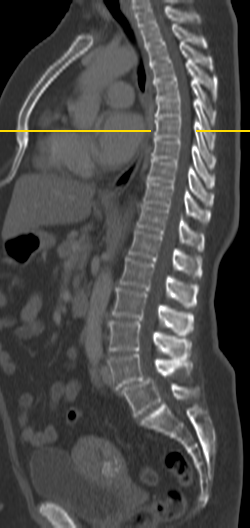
The yellow line on this side view shows where the following axial slice lies.
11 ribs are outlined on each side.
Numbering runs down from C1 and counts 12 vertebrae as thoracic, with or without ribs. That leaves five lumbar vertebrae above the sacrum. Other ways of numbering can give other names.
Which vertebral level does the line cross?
The line crosses the T7 vertebral body.
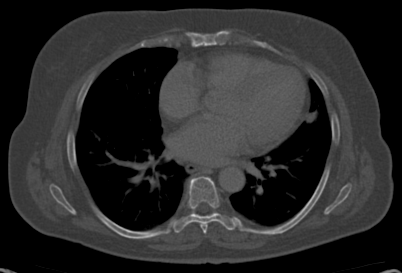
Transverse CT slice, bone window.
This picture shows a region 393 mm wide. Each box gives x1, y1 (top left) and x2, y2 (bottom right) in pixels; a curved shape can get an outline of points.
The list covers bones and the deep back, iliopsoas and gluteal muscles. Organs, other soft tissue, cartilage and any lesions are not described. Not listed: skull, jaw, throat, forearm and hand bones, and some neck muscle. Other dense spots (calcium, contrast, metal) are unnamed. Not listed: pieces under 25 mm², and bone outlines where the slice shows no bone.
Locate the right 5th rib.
At x1=77 y1=76 x2=93 y2=109.
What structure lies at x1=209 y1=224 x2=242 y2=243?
Left deep back muscles.
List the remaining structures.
Sternum: x1=191 y1=33 x2=219 y2=46
Left 6th rib: x1=332 y1=115 x2=339 y2=144
Part of T6: x1=201 y1=224 x2=207 y2=232
Right 7th rib: outline 94,207 109,221 131,232 163,229 172,220 177,220 170,231 162,234 142,238 126,237 107,226 98,217
Right 6th rib: x1=67 y1=132 x2=76 y2=172
Left 7th rib: outline 328,167 327,180 313,206 285,231 276,234 241,231 222,207 247,229 276,229 291,221 306,206
T7 vertebra: outline 199,177 209,178 214,183 218,206 213,208 207,202 199,202 192,211 199,217 220,213 234,223 234,229 225,228 217,220 190,222 177,232 173,229 176,221 192,212 188,205 188,190 190,181
Right deep back muscles: x1=166 y1=225 x2=200 y2=244
Left scapula: x1=325 y1=184 x2=351 y2=213
Right 4th rib: x1=131 y1=41 x2=145 y2=49
Right scapula: x1=50 y1=184 x2=75 y2=213
Left 4th rib: x1=267 y1=45 x2=280 y2=54
Left 5th rib: x1=309 y1=70 x2=328 y2=97